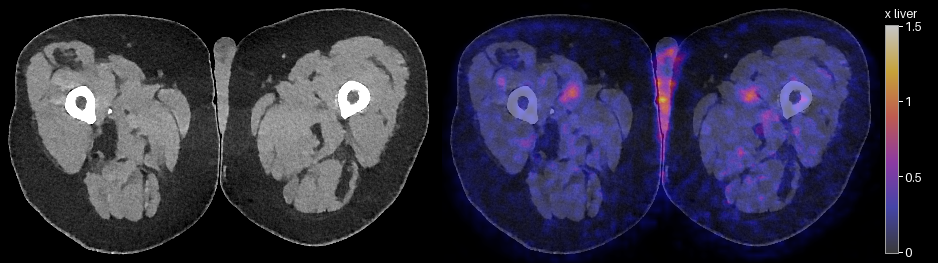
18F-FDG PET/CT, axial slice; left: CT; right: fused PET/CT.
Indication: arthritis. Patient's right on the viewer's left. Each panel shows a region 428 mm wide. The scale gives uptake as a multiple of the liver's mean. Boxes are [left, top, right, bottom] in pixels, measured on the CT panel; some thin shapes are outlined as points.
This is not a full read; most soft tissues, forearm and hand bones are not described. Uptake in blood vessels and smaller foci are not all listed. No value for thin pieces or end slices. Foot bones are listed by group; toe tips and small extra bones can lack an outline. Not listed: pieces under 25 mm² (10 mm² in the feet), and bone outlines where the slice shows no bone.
The slice passes through the thighs.
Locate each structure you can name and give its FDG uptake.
| Structure | Location | Uptake |
|---|---|---|
| left femur | [338, 79, 370, 117] | about 0.2 x liver |
| right femur | [64, 84, 95, 122] | about 0.2 x liver |